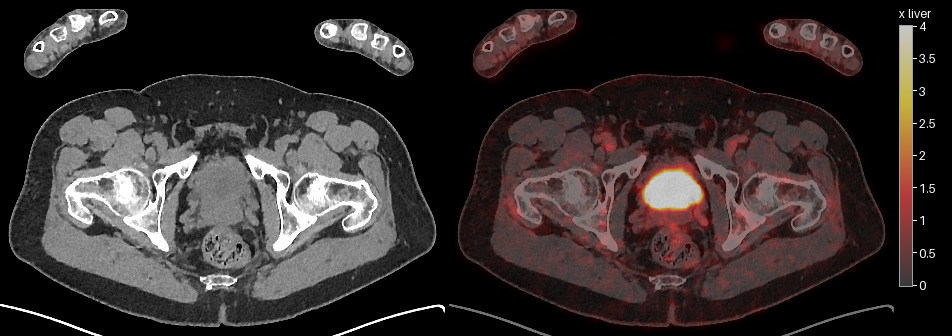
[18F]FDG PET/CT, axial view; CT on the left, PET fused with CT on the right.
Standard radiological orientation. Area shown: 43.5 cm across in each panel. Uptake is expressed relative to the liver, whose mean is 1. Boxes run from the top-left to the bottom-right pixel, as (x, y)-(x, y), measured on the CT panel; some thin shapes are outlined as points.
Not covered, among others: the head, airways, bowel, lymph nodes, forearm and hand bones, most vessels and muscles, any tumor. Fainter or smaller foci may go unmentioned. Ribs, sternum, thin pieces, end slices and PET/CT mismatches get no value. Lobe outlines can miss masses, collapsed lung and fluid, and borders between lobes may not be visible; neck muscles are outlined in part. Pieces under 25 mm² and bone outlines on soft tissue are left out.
Pelvis.
| Structure | Location | Uptake |
|---|---|---|
| urinary bladder | (194, 160)-(249, 199) | peak over 4 x liver, where the scale ends |
| left femoral artery | (291, 135)-(296, 142) | - |
| right femoral artery | (145, 134)-(156, 142) | - |
| left femoral vein | (274, 137)-(287, 153) | - |
| right femoral vein | (156, 135)-(167, 150) | - |
| left gluteus maximus | outline (383, 218) (389, 220) (392, 237) (386, 248) (375, 256) (279, 296) (260, 297) (254, 293) (254, 280) (268, 266) (320, 243) (355, 237) | mean uptake 0.2 times the liver's |
| right gluteus maximus | outline (54, 218) (88, 237) (115, 240) (169, 266) (193, 286) (195, 296) (190, 301) (177, 301) (63, 261) (46, 244) (46, 231) | mean uptake 0.2 times the liver's |
| right gluteus medius | (60, 172)-(64, 182) | - |
| left iliopsoas | (293, 134)-(342, 171) | mean uptake 0.2 times the liver's |
| right iliopsoas | (113, 131)-(145, 159) | mean uptake 0.3 times the liver's |
| left acetabulum, superior pubic ramus and ischium | outline (244, 151) (283, 171) (288, 176) (286, 201) (300, 203) (316, 216) (286, 249) (274, 247) (281, 229) (277, 179) (269, 173) (262, 178) (250, 175) (238, 156) | mean uptake 0.4 times the liver's |
| right acetabulum, superior pubic ramus and ischium | outline (194, 153) (202, 156) (188, 178) (180, 178) (174, 173) (163, 183) (165, 195) (159, 225) (167, 250) (157, 249) (144, 233) (123, 219) (126, 214) (145, 207) (149, 200) (154, 201) (157, 196) (152, 178) (155, 171) | mean uptake 0.4 times the liver's |
| coccyx or lowest sacrum | (203, 274)-(234, 288) | - |
| left femur | (295, 173)-(379, 230) | mean uptake 0.2 times the liver's |
| right femur | (63, 168)-(148, 224) | mean uptake 0.2 times the liver's |